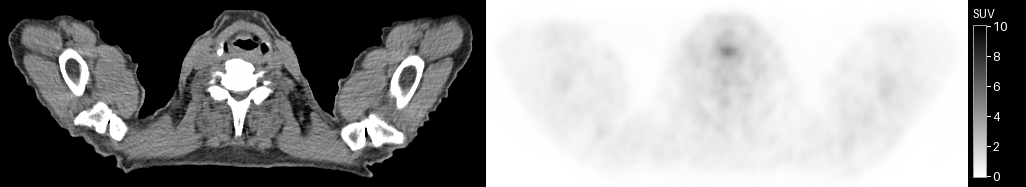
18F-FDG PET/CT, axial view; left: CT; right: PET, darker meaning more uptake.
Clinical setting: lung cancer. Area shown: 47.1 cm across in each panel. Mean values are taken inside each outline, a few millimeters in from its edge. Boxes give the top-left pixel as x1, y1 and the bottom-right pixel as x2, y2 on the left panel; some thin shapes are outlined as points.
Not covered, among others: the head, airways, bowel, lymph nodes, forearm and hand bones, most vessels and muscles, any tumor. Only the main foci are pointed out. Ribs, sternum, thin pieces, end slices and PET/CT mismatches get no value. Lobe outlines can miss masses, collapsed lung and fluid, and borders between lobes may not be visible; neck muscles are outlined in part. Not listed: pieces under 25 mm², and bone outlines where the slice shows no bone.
Lower neck.
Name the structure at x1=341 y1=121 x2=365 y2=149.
Left clavicle, SUVmean about 0.9.
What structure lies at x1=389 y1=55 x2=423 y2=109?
Left humerus, SUVmean about 1.1.
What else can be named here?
Left deep back muscles (part): x1=247 y1=109 x2=275 y2=144; SUVmean about 1.0
Right clavicle: x1=109 y1=114 x2=127 y2=139; SUVmean about 1.1
Right deep back muscles (part): x1=199 y1=108 x2=229 y2=141; SUVmean about 1.1
Right humerus: x1=59 y1=49 x2=88 y2=96; SUVmean about 1.0
Left scapula: x1=365 y1=113 x2=404 y2=146; SUVmean about 1.0
Right scapula: x1=74 y1=103 x2=111 y2=132; SUVmean about 0.8
Cervical vertebrae (parts of three levels): x1=228 y1=59 x2=248 y2=65 and x1=213 y1=63 x2=262 y2=88 and outline 212,86 226,91 237,102 262,86 269,92 258,102 252,98 249,100 237,135 232,107 226,98 215,98 211,94 209,89; SUVmean about 1.9
A focus of increased uptake lies in the lower neck, near the midline, next to the spine, at x1=230 y1=41 x2=254 y2=60; peak SUV 4.9 in this picture.